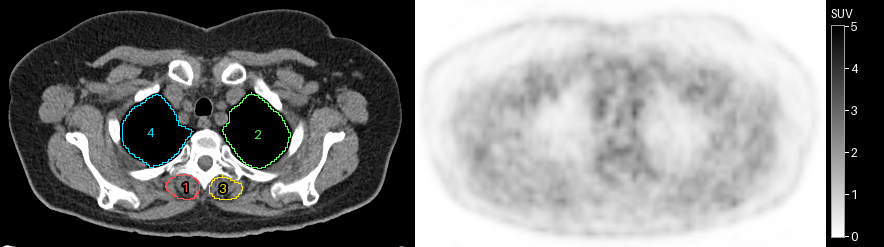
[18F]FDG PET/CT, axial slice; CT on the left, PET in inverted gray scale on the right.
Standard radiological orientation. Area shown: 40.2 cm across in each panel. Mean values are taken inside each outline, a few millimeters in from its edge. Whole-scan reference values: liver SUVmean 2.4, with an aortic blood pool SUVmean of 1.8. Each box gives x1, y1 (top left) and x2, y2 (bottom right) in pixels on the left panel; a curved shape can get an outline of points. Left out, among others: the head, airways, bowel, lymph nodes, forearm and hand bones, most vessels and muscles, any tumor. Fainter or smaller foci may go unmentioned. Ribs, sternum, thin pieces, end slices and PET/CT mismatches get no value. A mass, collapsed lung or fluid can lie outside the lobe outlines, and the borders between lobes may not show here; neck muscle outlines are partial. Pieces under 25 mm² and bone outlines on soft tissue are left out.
Lower neck and top of the chest.
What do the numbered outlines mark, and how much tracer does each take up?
1: right deep back muscles, SUVmean about 1.1
2: left upper lobe, SUVmean about 0.6, well below the liver
3: left deep back muscles, SUVmean about 1.2
4: right upper lobe, SUVmean about 0.6, well below the liver
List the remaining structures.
Right clavicle: x1=169 y1=61 x2=194 y2=84; SUVmean about 1.6
Left scapula: outline 328,132 342,132 344,136 327,151 314,182 316,200 305,204 298,193 281,191 279,184 293,184 318,164 323,139; SUVmean about 1.6
Right scapula: outline 70,132 84,134 91,163 105,179 132,192 136,204 120,199 106,208 99,203 99,185 80,149 67,140 66,135; SUVmean about 1.4
Vertebrae (parts of two levels): x1=191 y1=129 x2=221 y2=144 and outline 192,146 218,149 221,161 233,166 239,179 217,173 203,187 199,178 187,171 172,176 169,173 172,168 189,161; SUVmean about 1.8
Right ribs: x1=135 y1=86 x2=158 y2=101 and x1=109 y1=122 x2=119 y2=142 and outline 186,146 188,147 186,158 175,162 168,170 163,170 148,179 132,174 143,169 159,168 171,162
Left ribs: x1=255 y1=82 x2=281 y2=110 and x1=289 y1=128 x2=302 y2=154 and outline 224,146 239,162 273,176 262,181 242,174 224,159 222,155